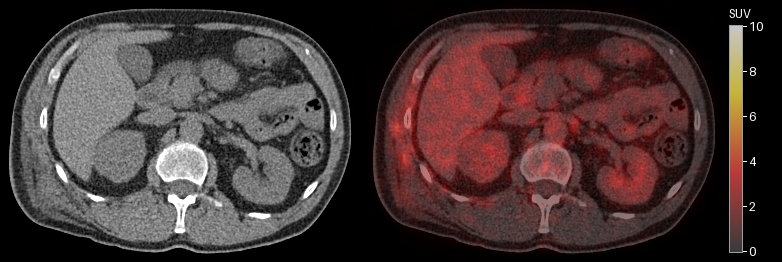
[18F]FDG PET/CT, axial view; left: CT; right: fused PET/CT.
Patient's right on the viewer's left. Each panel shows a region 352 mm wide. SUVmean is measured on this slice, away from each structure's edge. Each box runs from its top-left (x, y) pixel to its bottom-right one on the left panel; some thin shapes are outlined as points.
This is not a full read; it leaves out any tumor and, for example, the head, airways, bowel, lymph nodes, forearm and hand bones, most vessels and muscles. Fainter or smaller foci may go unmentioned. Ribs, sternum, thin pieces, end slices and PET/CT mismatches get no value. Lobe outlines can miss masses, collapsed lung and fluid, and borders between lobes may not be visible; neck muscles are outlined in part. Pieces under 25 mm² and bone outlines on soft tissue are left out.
The slice passes through the abdomen.
| Structure | Location | Uptake |
|---|---|---|
| gallbladder | (117, 43) to (151, 79) | SUVmean 1.4 |
| left kidney | (232, 146) to (293, 204) | SUVmean 2.2 |
| right kidney | (94, 129) to (145, 182) | SUVmean 2.4 |
| liver | (52, 31) to (170, 179) | SUVmean 2.3 |
| pancreas | (162, 72) to (197, 107) | SUVmean 1.3 |
| stomach | (202, 59) to (237, 88) and (178, 62) to (188, 68) | SUVmean 1.7 |
| aorta | (180, 119) to (202, 141) | SUVmean 2.3 |
| inferior vena cava | (148, 106) to (174, 125) | SUVmean 1.5 |
| left deep back muscles | (188, 205) to (261, 241) | SUVmean 0.5 |
| right deep back muscles | (92, 203) to (174, 238) | SUVmean 0.7 |
| left psoas | (211, 165) to (214, 182) | - |
| right psoas | (148, 165) to (157, 185) | - |
| vertebra | (157, 143) to (207, 184) and (168, 196) to (194, 231) | SUVmean 1.7 |
| right ribs | (50, 70) to (56, 80) and (40, 108) to (46, 127) and (56, 164) to (65, 180) and (88, 193) to (100, 200) | - |
| left ribs | (330, 109) to (335, 126) and (304, 181) to (317, 196) and (251, 212) to (270, 217) | - |